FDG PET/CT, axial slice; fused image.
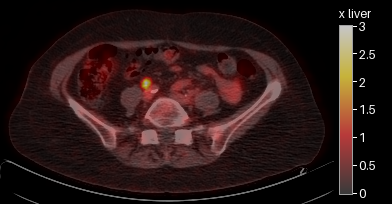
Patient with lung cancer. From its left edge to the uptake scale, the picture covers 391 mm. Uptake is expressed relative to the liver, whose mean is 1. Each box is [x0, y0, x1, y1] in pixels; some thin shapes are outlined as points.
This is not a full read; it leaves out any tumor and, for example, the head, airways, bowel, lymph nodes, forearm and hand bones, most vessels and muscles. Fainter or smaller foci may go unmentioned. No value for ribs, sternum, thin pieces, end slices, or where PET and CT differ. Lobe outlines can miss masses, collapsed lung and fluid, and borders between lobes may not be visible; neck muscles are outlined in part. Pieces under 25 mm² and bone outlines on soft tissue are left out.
Level of the iliac crests.
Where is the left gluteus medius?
Outline 266,106 268,112 255,126 239,138 231,140 242,125.
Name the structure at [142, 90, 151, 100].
Right iliac vein.
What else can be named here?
Left ilium: outline 274,80 279,83 278,95 234,130 219,154 212,151 213,129 248,110; mean uptake 0.5 times the liver's
Right iliac artery: [150, 84, 157, 92]
Left iliopsoas: [223, 111, 239, 120]
Right psoas: [121, 87, 140, 110]; mean uptake 0.3 times the liver's
Right deep back muscles: [116, 141, 162, 167]; mean uptake 0.3 times the liver's
Left psoas: [193, 91, 218, 112]; mean uptake 0.3 times the liver's
Right ilium: outline 68,97 99,121 116,130 114,147 104,145 97,132 70,106; mean uptake 0.4 times the liver's
Vertebra: [146, 99, 187, 126] and [175, 135, 186, 143] and [145, 137, 156, 143]; mean uptake 0.6 times the liver's
Sacrum: [179, 126, 203, 136] and [142, 131, 155, 137]
Left iliac artery: [185, 90, 193, 97]
Left deep back muscles: [172, 146, 210, 166]; mean uptake 0.3 times the liver's
Left iliac vein: [170, 92, 189, 104]
There is increased uptake outside the named organs at [143, 80, 149, 87] (peak over 3 x liver, where the scale ends).